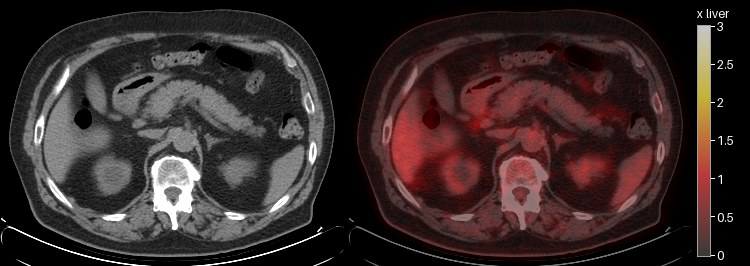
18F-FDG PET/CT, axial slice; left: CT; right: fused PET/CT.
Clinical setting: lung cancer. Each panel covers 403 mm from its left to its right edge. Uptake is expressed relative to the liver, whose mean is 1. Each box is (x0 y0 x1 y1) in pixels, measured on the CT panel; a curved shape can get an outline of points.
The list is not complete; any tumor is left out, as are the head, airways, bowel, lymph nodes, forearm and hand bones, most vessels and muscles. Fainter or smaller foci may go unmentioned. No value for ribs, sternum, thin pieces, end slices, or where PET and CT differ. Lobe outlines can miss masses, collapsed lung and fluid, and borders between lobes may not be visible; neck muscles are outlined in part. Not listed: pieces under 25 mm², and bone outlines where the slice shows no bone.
The slice passes through the abdomen.
The left adrenal gland is at (204 134 222 150). Gallbladder, (86 74 106 111), mean uptake 0.3 times the liver's. The left kidney is at (223 158 254 183), mean uptake 0.8 times the liver's. Right kidney: (95 157 130 192). The liver is at (44 89 109 182), here 1.0 times the whole liver's mean. Pancreas outline 172,80 190,80 213,89 234,106 240,116 249,117 255,126 262,126 262,136 246,134 243,130 233,129 214,118 201,107 198,98 193,102 183,101 182,96 173,102 160,101 154,107 154,115 146,114 145,108 149,105 151,94: mean uptake 0.5 times the liver's. The spleen is at (263 146 304 205), mean uptake 0.6 times the liver's. Stomach (132 73 168 90): mean uptake 0.4 times the liver's. The aorta is at (172 129 195 151), mean uptake 0.7 times the liver's. Inferior vena cava at (140 129 161 138). Portal and splenic vein at (154 101 172 116) and (199 110 225 129). The left deep back muscles are at (180 206 237 237), mean uptake 0.4 times the liver's. Right deep back muscles, (105 208 167 237), mean uptake 0.3 times the liver's. The vertebrae (parts of two levels) are at (153 157 195 212) and (160 201 184 229), mean uptake 0.6 times the liver's. Right ribs: (35 118 43 144) and (48 180 71 207) and (103 214 124 220). Left ribs: (305 94 313 112) and (309 143 315 163) and (270 196 288 211) and (225 212 244 219).